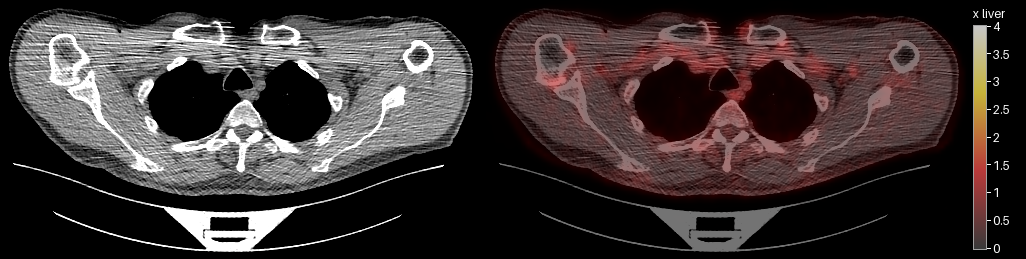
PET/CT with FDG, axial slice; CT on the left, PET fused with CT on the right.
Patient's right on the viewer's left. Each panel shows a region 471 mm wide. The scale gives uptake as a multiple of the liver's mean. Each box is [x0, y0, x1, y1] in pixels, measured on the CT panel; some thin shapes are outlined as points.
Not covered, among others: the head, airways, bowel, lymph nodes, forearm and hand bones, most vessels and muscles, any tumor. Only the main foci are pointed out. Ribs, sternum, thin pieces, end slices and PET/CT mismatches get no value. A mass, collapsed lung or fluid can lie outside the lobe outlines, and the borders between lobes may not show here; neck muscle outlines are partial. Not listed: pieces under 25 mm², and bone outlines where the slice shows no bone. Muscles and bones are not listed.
The slice passes through the chest.
The left upper lobe is at [255, 63, 327, 138], mean uptake 0.2 times the liver's. The right upper lobe is at [151, 63, 237, 138], mean uptake 0.2 times the liver's. Left thyroid lobe: [248, 51, 260, 64].